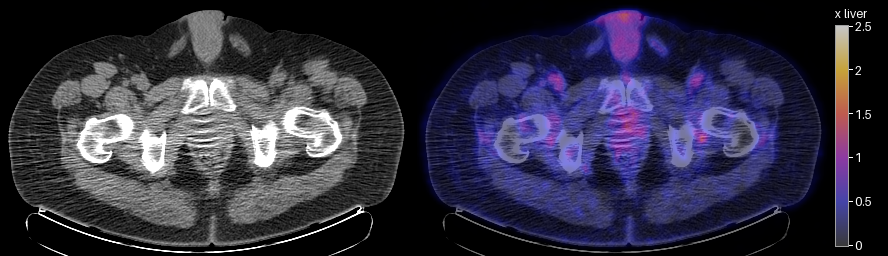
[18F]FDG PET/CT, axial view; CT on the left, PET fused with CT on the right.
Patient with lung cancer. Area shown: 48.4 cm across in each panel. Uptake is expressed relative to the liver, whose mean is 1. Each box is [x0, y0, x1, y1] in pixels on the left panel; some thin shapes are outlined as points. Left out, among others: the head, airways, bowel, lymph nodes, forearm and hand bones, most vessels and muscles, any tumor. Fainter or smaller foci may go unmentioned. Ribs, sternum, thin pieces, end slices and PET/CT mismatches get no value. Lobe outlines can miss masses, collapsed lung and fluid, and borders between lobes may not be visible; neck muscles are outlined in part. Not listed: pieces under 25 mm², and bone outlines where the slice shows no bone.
Pelvis.
Outlined structures:
Left femoral artery: [279, 75, 283, 80]
Right femoral artery: [132, 77, 137, 82]
Right femoral vein: [137, 77, 148, 87]
Left gluteus maximus: [230, 151, 352, 222]; mean uptake 0.3 times the liver's
Right gluteus maximus: [67, 160, 191, 225]; mean uptake 0.3 times the liver's
Left iliopsoas: [285, 84, 312, 103]; mean uptake 0.4 times the liver's
Right iliopsoas: [105, 85, 132, 107]; mean uptake 0.3 times the liver's
Left ischium: [251, 126, 276, 166]; mean uptake 0.4 times the liver's
Left pubic bone: [209, 79, 235, 111]; mean uptake 0.5 times the liver's
Right ischium: [141, 133, 165, 172]; mean uptake 0.5 times the liver's
Right pubic bone: [182, 78, 207, 113]; mean uptake 0.6 times the liver's
Left femur: [283, 107, 341, 155]; mean uptake 0.2 times the liver's
Right femur: [77, 113, 133, 162]; mean uptake 0.3 times the liver's